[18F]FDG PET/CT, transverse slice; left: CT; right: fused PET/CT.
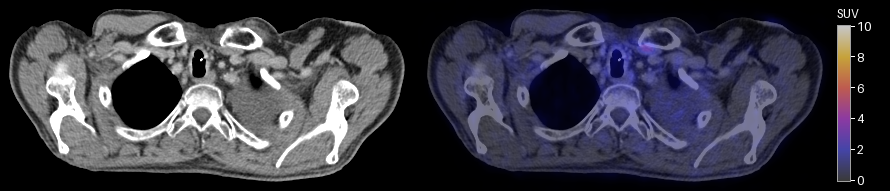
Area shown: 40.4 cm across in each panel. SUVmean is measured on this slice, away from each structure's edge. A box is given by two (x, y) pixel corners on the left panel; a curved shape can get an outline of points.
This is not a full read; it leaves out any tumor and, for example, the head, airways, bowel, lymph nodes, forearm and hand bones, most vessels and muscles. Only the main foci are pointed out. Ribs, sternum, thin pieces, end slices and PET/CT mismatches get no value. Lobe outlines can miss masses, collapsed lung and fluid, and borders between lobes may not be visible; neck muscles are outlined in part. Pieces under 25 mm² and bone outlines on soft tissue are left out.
Lower neck and top of the chest.
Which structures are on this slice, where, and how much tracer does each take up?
| Structure | Location | Uptake |
|---|---|---|
| right upper lobe | (113, 56)-(180, 128) | SUVmean about 0.3 |
| left deep back muscles | (207, 132)-(234, 155) | SUVmean about 0.9 |
| right deep back muscles | (163, 129)-(196, 154) | SUVmean about 0.7 |
| left clavicle | (221, 28)-(262, 48) | SUVmean about 0.7 |
| right clavicle | (146, 23)-(184, 45) | SUVmean about 0.6 |
| right humerus | (53, 62)-(69, 74) | - |
| left scapula | outline (343, 80) (355, 87) (357, 99) (343, 111) (347, 130) (338, 146) (336, 161) (326, 161) (334, 137) (330, 132) (323, 132) (315, 135) (314, 141) (297, 147) (295, 152) (288, 152) (277, 165) (298, 136) (303, 137) (325, 120) (332, 89) | SUVmean about 0.7 |
| right scapula | (46, 75)-(84, 153) | SUVmean about 0.4 |
| vertebrae (parts of two levels) | (184, 84)-(222, 108) and (169, 107)-(196, 135) and (207, 110)-(231, 138) | SUVmean about 1.2 |
| right ribs | (123, 52)-(148, 69) and (100, 87)-(111, 106) and outline (182, 101) (183, 109) (174, 117) (169, 127) (151, 137) (137, 140) (116, 131) (118, 127) (152, 129) (162, 123) | - |
| left ribs | (261, 70)-(279, 89) and outline (222, 108) (241, 127) (268, 143) (262, 148) (257, 148) (237, 136) (222, 113) and (280, 111)-(292, 128) | - |